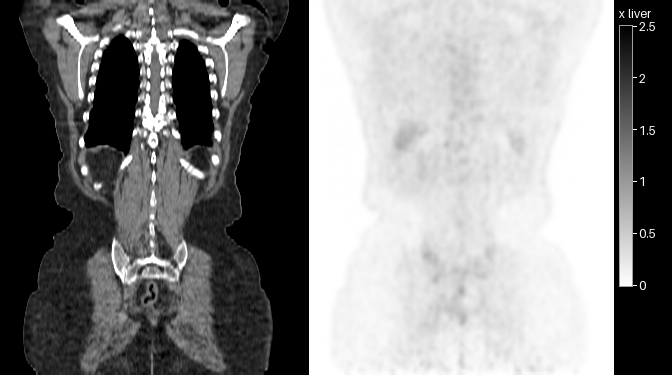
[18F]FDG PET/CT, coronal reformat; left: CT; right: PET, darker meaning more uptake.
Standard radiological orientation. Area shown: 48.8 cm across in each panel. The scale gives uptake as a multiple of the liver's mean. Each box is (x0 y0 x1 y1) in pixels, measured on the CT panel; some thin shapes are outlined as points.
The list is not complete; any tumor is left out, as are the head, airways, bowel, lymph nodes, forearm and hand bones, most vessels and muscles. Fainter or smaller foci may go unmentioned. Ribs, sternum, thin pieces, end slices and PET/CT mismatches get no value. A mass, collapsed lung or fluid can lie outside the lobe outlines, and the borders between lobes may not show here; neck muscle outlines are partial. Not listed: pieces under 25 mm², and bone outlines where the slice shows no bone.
The plane lies in the back part of the trunk.
[{"structure": "left lower lobe", "location": "(173 41 212 146)", "uptake": "mean uptake 0.3 times the liver's"}, {"structure": "right lower lobe", "location": "(85 50 138 152)", "uptake": "mean uptake 0.3 times the liver's"}, {"structure": "right upper lobe", "location": "(102 34 131 58)"}, {"structure": "left deep back muscles", "location": "(156 137 192 255) and (155 0 172 40)", "uptake": "mean uptake 0.3 times the liver's"}, {"structure": "right deep back muscles", "location": "(116 150 150 258) and (132 3 150 40)", "uptake": "mean uptake 0.3 times the liver's"}, {"structure": "left gluteus maximus", "location": "(168 250 221 368)", "uptake": "mean uptake 0.2 times the liver's"}, {"structure": "right gluteus maximus", "location": "(83 250 134 371)", "uptake": "mean uptake 0.3 times the liver's"}, {"structure": "left ilium", "location": "(174 241 186 268)", "uptake": "mean uptake 0.5 times the liver's"}, {"structure": "right ilium", "location": "(112 241 128 277)", "uptake": "mean uptake 0.6 times the liver's"}, {"structure": "sacrum", "location": "(125 250 177 283)", "uptake": "mean uptake 0.5 times the liver's"}, {"structure": "left scapula", "location": "outline 234,16 244,16 247,21 246,24 242,24 241,27 237,28 233,36 231,37 231,40 228,40 225,44 224,49 226,53 226,86 222,96 222,87 225,80 226,71 225,53 223,52 222,47 218,46 217,43 208,43 206,37 210,37 211,41 215,41 216,37 223,37 232,24", "uptake": "mean uptake 0.3 times the liver's"}, {"structure": "right scapula", "location": "outline 64,16 69,16 72,19 74,27 83,37 104,34 95,43 87,43 79,56 81,99 78,90 78,59 81,47 75,37 69,33 68,28 64,27 63,24 59,24 58,19 63,19", "uptake": "mean uptake 0.4 times the liver's"}, {"structure": "vertebrae (parts of 16 levels)", "location": "(149 9 152 15) and (151 19 153 24) and (151 28 155 36) and (136 31 140 36) and (167 31 171 36) and (146 37 159 46) and (140 44 152 55) and (157 44 169 55) and (145 53 150 65) and (159 53 166 65) and (147 69 150 77) and (161 69 164 77) and (161 81 164 90) and (146 84 149 90) and (145 94 149 105) and (159 97 165 111) and (141 106 169 130) and (139 128 146 136) and (148 131 157 146) and (163 131 169 136) and (141 144 143 149) and (151 153 155 161) and (151 172 154 183) and (151 191 156 205) and (151 212 153 218) and (150 222 153 233)"}, {"structure": "right ribs", "location": "(115 25 120 30) and (126 31 134 36) and (100 41 107 46) and (134 44 138 49) and (94 50 100 58) and (138 53 143 61) and (91 62 97 71) and (141 69 145 74) and (89 78 95 86) and (140 78 145 86) and (88 94 93 102) and (138 94 143 102) and (136 109 140 115) and (83 112 88 121) and (133 128 138 136) and (79 137 83 146) and (121 156 131 168) and (81 166 86 174) and (94 184 100 190)"}, {"structure": "left ribs", "location": "(174 28 196 36) and (170 41 177 49) and (198 47 207 52) and (167 53 173 61) and (206 59 213 68) and (166 66 170 74) and (210 75 215 83) and (165 78 170 86) and (211 91 216 99) and (166 94 171 102) and (213 109 218 118) and (168 112 175 118) and (173 128 178 136) and (215 131 220 140) and (213 156 218 165) and (181 159 202 177)"}]